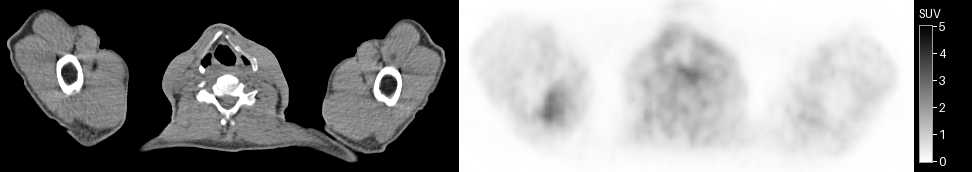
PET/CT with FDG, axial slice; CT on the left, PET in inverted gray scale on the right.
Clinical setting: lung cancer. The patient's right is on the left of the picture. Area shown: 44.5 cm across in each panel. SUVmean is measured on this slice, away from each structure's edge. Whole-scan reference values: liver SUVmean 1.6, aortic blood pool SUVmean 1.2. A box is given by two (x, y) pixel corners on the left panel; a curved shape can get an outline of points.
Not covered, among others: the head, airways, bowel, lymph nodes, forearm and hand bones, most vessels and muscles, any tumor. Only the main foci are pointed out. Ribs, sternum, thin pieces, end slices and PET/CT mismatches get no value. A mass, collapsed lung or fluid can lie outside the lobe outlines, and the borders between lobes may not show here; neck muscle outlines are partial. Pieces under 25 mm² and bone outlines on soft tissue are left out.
Level of the middle cervical spine.
The left deep back muscles (part) are at (238, 118)-(248, 127). Right deep back muscles (part): (204, 121)-(211, 126). Left humerus, (374, 66)-(401, 106), SUVmean about 0.6. Right humerus, (57, 54)-(82, 95), SUVmean about 0.6. Cervical vertebrae (parts of two levels) at (216, 75)-(237, 87) and outline (239, 84) (243, 85) (241, 92) (244, 95) (250, 91) (257, 92) (251, 104) (242, 103) (228, 117) (211, 101) (198, 100) (196, 97) (199, 91) (204, 90) (214, 96) (222, 108) (229, 110) (239, 100) (238, 95) (232, 94) and (213, 85)-(221, 94).
A focus of increased uptake lies in the middle of the neck, near the midline, next to the spine, at (222, 69)-(238, 78); peak SUV 2.8 in this picture. Focal uptake in the right arm or shoulder, at (86, 96)-(94, 118): peak SUV 2.8 in this picture. At the edge of a vertebra, degenerative change or muscle can take up FDG; infection, inflammation or a tumor can look the same.